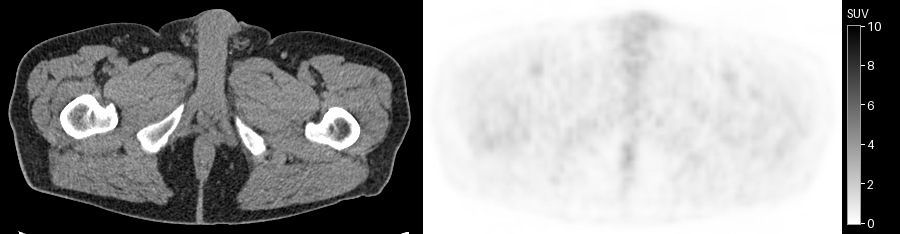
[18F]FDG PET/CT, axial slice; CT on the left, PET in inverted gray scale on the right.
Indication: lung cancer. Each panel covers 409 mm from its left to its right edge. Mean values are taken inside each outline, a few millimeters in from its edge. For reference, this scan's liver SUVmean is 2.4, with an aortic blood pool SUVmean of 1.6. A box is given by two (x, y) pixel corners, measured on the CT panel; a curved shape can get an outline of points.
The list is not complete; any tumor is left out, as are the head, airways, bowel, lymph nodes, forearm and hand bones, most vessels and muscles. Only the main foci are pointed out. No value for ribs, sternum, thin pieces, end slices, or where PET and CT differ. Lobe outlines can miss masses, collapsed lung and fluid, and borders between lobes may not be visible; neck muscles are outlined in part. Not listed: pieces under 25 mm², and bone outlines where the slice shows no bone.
Pelvic level.
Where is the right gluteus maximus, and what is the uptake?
At (53, 152)-(166, 200); SUVmean about 0.6.
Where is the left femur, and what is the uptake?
At (305, 107)-(359, 149); SUVmean about 1.0.
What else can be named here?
Right femur: (60, 94)-(117, 138); SUVmean about 1.2
Left gluteus maximus: (242, 160)-(363, 208); SUVmean about 0.7
Left inferior pubic (ischiopubic) ramus and ischium: (236, 116)-(265, 156); SUVmean about 1.1
Right inferior pubic (ischiopubic) ramus and ischium: (138, 104)-(183, 151); SUVmean about 1.3